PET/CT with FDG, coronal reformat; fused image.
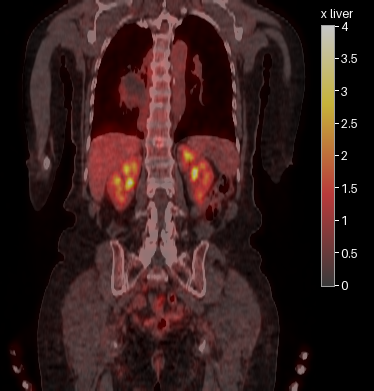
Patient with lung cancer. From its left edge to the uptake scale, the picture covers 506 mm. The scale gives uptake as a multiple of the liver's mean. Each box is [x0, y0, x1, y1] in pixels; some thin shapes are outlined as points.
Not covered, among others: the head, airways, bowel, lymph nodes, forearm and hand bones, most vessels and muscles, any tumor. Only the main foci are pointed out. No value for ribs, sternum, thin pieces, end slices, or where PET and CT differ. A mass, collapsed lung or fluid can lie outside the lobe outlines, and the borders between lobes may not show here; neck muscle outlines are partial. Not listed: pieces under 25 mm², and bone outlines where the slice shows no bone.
The plane lies in the back part of the trunk.
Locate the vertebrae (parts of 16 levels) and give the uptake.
At [162, 0, 164, 12] and [181, 9, 184, 12] and [159, 13, 172, 18] and [147, 19, 160, 27] and [158, 19, 174, 37] and [154, 38, 169, 52] and [151, 50, 168, 65] and [151, 66, 168, 77] and [153, 78, 169, 93] and [151, 94, 169, 108] and [147, 106, 169, 124] and [146, 125, 169, 143] and [145, 144, 172, 162] and [146, 163, 172, 184] and [147, 185, 157, 196] and [162, 185, 173, 196] and [136, 203, 156, 227] and outline 168,203 172,203 173,206 177,206 177,209 180,210 183,215 171,215 167,230 168,222 166,221 165,216 168,209 and [144, 219, 156, 246] and [162, 222, 177, 249] and [143, 238, 154, 255] and [161, 241, 175, 255]; mean uptake 0.7 times the liver's.
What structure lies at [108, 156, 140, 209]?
Right kidney, mean uptake 1.7 times the liver's.
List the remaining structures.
Right ribs: [123, 19, 126, 21] and [139, 22, 147, 27] and [152, 31, 154, 40] and [101, 38, 109, 52] and [95, 59, 99, 71] and [91, 78, 96, 90] and [91, 94, 93, 105] and [90, 113, 92, 121] and [86, 138, 89, 149] and [84, 169, 86, 177]
Left deep back muscles: [168, 0, 184, 15]; mean uptake 0.4 times the liver's
Liver: [89, 135, 140, 202]; here 1.1 times the whole liver's mean
Left psoas: outline 176,169 178,177 180,178 184,205 181,205 178,196 177,178 175,174
Aorta: [170, 41, 187, 124]; mean uptake 0.7 times the liver's
Left lower lobe: [175, 31, 235, 140]; mean uptake 0.3 times the liver's
Left ischium: [199, 341, 205, 352]
Left kidney: [178, 144, 213, 202]; mean uptake 1.5 times the liver's
Right humerus: [44, 160, 48, 168]
Right lower lobe: [91, 53, 147, 137]; mean uptake 0.5 times the liver's
Right deep back muscles: [143, 0, 160, 18]; mean uptake 0.4 times the liver's
Right scapula: outline 95,0 98,0 99,3 120,3 120,5 104,8 103,12 99,13 95,22 95,40 93,43 90,43 88,34 89,31 93,30 94,19 99,8
Right gluteus medius: [96, 241, 111, 296]; mean uptake 0.3 times the liver's
Pulmonary artery: [197, 66, 200, 71]
Left upper lobe: [176, 16, 230, 77]; mean uptake 0.3 times the liver's
Left ribs: outline 192,9 198,9 199,13 204,13 205,16 208,16 209,19 212,19 212,21 215,22 217,27 214,27 214,25 211,24 210,21 206,21 205,18 200,18 199,15 194,15 and [176, 22, 180, 24] and [225, 44, 230, 55] and [230, 63, 234, 74] and [233, 81, 235, 93] and [233, 100, 235, 108] and [233, 116, 236, 124] and [236, 138, 239, 152] and [237, 169, 239, 180]
Right psoas: [137, 172, 144, 209]
Left ilium: [188, 241, 208, 296]; mean uptake 0.5 times the liver's
Right gluteus maximus: [64, 269, 113, 390]; mean uptake 0.3 times the liver's
Right upper lobe: [101, 25, 151, 65]; mean uptake 0.3 times the liver's
Left gluteus maximus: [208, 272, 258, 390]; mean uptake 0.2 times the liver's
Right ischium: [113, 341, 116, 346]
Right ilium: [110, 241, 125, 296]; mean uptake 0.6 times the liver's
Spleen: [187, 138, 237, 174]; mean uptake 0.7 times the liver's
Left gluteus medius: [206, 247, 224, 299]; mean uptake 0.2 times the liver's
Left scapula: outline 214,0 228,0 226,8 229,9 229,12 234,16 235,27 241,28 240,40 237,40 235,37 232,16 227,12 226,8 222,8 222,6 219,5 218,2 214,2
Sacrum: [125, 253, 150, 290] and [165, 253, 190, 287] and [147, 269, 167, 281]; mean uptake 0.4 times the liver's
Increased uptake in or close to the left kidney lies at [184, 150, 192, 162], [191, 166, 198, 180] and [201, 166, 203, 168]; brightest of these: peak uptake 3.8 times the liver's mean. On PET there is increased uptake at [113, 175, 120, 184], [124, 163, 136, 174] and [125, 178, 134, 190], in or next to the right kidney (brightest of these: peak uptake 3.7 times the liver's mean).